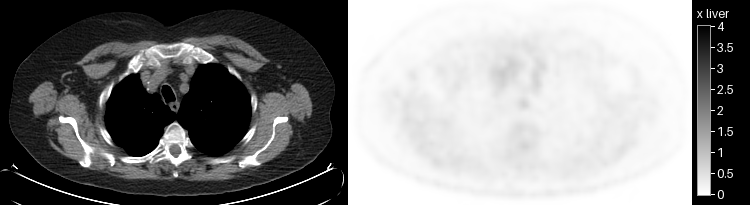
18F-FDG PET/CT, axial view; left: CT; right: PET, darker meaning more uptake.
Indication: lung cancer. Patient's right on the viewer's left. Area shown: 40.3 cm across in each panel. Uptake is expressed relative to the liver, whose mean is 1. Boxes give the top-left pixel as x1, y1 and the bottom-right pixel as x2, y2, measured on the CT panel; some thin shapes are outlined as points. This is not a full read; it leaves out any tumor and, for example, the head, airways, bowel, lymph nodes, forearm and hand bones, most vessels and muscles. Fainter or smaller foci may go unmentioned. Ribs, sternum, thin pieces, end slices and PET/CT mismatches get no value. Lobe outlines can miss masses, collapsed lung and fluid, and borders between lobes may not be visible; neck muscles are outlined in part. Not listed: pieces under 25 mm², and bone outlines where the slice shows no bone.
Chest.
Left upper lobe x1=178 y1=63 x2=250 y2=154: mean uptake 0.2 times the liver's. Right upper lobe x1=105 y1=73 x2=174 y2=156: mean uptake 0.2 times the liver's. The left deep back muscles are at x1=180 y1=159 x2=203 y2=174, mean uptake 0.3 times the liver's. The right deep back muscles are at x1=150 y1=160 x2=172 y2=174, mean uptake 0.3 times the liver's. The left clavicle is at x1=184 y1=54 x2=192 y2=62. Right clavicle: x1=147 y1=56 x2=159 y2=65. Left scapula at outline 277,117 286,117 286,120 275,125 272,139 257,155 259,163 240,165 239,163 244,157 252,155 268,142 273,132 273,122. The right scapula is at outline 60,117 72,117 80,137 89,146 100,147 111,154 114,157 113,163 104,154 94,151 89,155 90,163 84,166 80,162 85,154 84,149 73,127 61,121. The sternum is at x1=150 y1=43 x2=190 y2=57. Vertebrae (parts of two levels) at x1=164 y1=123 x2=183 y2=141 and outline 181,138 183,138 186,152 190,158 178,164 167,158 150,162 153,157 165,149 167,142 177,141. The right ribs are at x1=124 y1=59 x2=138 y2=76 and x1=100 y1=86 x2=111 y2=106 and x1=101 y1=130 x2=111 y2=144 and outline 161,140 163,141 162,147 151,158 147,158 143,162 127,162 123,160 127,157 139,158 150,154 159,146. The left ribs are at x1=204 y1=53 x2=213 y2=63 and x1=229 y1=68 x2=241 y2=80 and x1=251 y1=95 x2=256 y2=111 and x1=242 y1=127 x2=254 y2=143 and x1=214 y1=157 x2=233 y2=162.